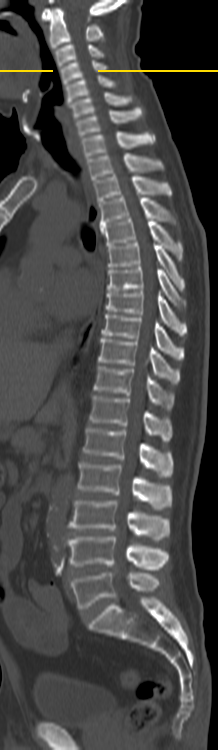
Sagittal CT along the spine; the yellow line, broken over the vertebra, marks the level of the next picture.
The slice is at C4.
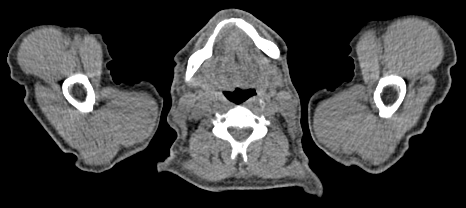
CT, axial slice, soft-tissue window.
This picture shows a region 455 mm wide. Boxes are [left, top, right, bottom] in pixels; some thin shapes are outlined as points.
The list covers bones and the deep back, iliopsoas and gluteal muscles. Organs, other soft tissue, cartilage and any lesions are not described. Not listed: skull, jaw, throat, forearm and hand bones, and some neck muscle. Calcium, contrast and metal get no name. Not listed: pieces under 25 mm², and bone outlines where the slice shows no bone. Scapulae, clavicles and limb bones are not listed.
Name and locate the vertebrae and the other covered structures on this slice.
C4 vertebra: [213, 107, 269, 160]